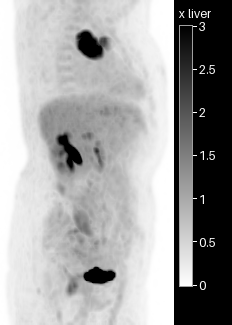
MIP of an FDG PET scan, seen from 60° right of the front (right anterior oblique), from the shoulders to the upper thighs; darker means more uptake.
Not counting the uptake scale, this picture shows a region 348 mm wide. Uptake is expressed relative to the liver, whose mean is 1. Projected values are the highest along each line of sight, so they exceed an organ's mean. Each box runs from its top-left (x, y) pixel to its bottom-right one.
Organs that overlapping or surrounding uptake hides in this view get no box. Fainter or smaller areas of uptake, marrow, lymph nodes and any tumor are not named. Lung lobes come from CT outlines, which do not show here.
The liver is at (35, 90) to (145, 195), projected value about 1.1 x the liver's mean. Right kidney (44, 127) to (83, 188): peak above 3 times the liver's mean, the top of the scale. Left kidney (72, 124) to (107, 183): peak uptake 2.5 times the liver's mean. The urinary bladder is at (80, 267) to (116, 285), peak above 3 times the liver's mean, the top of the scale.
Increased uptake in the left lung field, in or next to the left upper lobe covers (74, 30) to (104, 59) (peak above 3 times the liver's mean, the top of the scale).